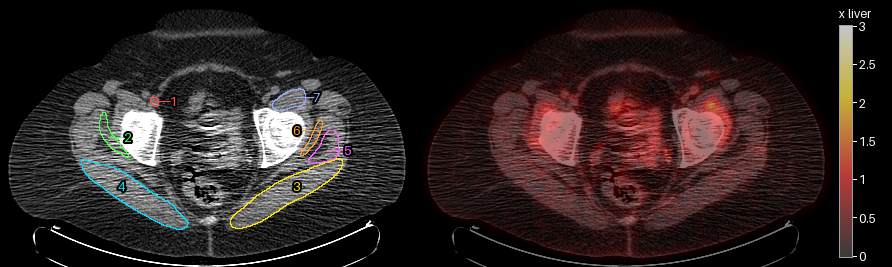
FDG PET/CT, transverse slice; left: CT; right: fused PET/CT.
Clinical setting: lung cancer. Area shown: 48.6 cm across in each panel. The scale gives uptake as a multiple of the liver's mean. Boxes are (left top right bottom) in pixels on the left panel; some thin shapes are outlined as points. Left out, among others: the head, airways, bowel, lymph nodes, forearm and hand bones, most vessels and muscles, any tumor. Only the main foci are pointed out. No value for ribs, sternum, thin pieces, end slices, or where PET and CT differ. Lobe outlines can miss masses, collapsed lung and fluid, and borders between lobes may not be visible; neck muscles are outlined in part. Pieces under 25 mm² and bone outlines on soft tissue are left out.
The slice passes through the pelvis.
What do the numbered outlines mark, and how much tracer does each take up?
1: right external iliac or femoral vein
2: right gluteus minimus, mean uptake 0.7 times the liver's
3: left gluteus maximus, mean uptake 0.3 times the liver's
4: right gluteus maximus, mean uptake 0.3 times the liver's
5: left gluteus medius, mean uptake 0.3 times the liver's
6: left gluteus minimus
7: left iliopsoas, mean uptake 0.7 times the liver's
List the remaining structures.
Urinary bladder: (213 112 220 118)
Left external iliac or femoral artery: (271 86 278 94)
Right external iliac or femoral artery: (142 91 149 98)
Left external iliac or femoral vein: (262 94 269 102)
Right gluteus medius: (71 116 112 163); mean uptake 0.3 times the liver's
Right iliopsoas: (116 90 149 111); mean uptake 0.5 times the liver's
Left ilium and acetabulum: (254 108 296 167); mean uptake 0.6 times the liver's
Right ilium and acetabulum: (121 111 162 165); mean uptake 0.6 times the liver's
Coccyx or lowest sacrum: (202 217 215 223)
Left femur: (269 112 305 147); mean uptake 0.5 times the liver's
Right femur: (128 120 139 131)